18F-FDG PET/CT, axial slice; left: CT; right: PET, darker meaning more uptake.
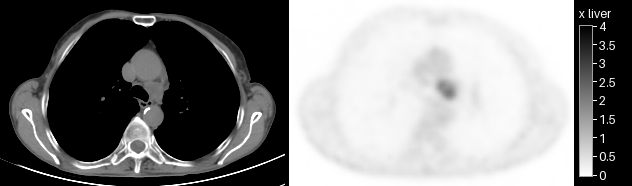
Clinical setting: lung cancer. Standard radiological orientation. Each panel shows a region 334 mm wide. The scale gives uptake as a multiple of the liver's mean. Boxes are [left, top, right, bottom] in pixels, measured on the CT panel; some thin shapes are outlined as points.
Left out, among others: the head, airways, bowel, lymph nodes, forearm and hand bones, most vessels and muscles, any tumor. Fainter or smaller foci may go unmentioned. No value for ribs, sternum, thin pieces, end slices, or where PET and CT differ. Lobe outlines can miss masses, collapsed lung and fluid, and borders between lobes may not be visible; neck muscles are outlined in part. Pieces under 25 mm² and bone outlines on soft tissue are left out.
Thoracic level.
Anatomy and uptake:
Left lower lobe: [155, 127, 205, 159]; mean uptake 0.2 times the liver's
Right lower lobe: outline 138,108 129,118 120,134 118,144 109,154 93,160 79,159 109,140 116,129
Left upper lobe: [148, 23, 238, 153]; mean uptake 0.1 times the liver's
Right upper lobe: [48, 19, 148, 158]; mean uptake 0.1 times the liver's
Aorta: [133, 50, 162, 80] and [143, 105, 164, 127]; mean uptake 0.7 times the liver's
Left deep back muscles: [142, 160, 166, 173]
Right deep back muscles: [114, 159, 133, 171]
Left scapula: [219, 112, 261, 163]
Right scapula: [22, 109, 58, 163]
Sternum: [133, 15, 155, 26]
Vertebrae (parts of two levels): [113, 119, 162, 164] and [134, 157, 141, 172]
Right ribs: [59, 39, 76, 62] and [42, 96, 47, 114] and [47, 131, 58, 150] and outline 121,140 123,141 123,146 110,163 90,168 81,168 77,165 81,162 93,162 108,157 116,150
Left ribs: [218, 49, 234, 72] and [237, 109, 242, 127] and outline 152,137 154,137 156,143 167,155 174,159 187,162 189,165 165,162 153,148 and [216, 139, 229, 154]
There is a focus of increased uptake in the chest, left of the midline, next to the aorta (peak uptake 2.0 times the liver's mean), at [149, 82, 165, 98].